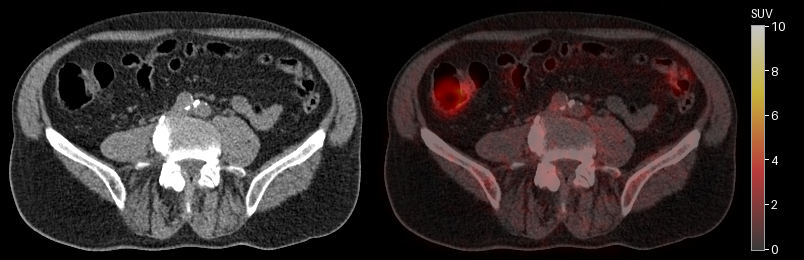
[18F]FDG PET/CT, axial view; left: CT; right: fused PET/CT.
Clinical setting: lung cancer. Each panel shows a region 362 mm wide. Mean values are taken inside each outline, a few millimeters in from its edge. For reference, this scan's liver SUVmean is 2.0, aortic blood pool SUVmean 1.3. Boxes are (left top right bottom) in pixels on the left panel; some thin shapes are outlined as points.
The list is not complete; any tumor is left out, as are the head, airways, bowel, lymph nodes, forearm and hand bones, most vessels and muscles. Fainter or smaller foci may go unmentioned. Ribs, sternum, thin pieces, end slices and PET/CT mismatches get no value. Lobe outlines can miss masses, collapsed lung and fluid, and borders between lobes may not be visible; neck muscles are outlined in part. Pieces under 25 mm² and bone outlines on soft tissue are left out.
Lower abdomen, at the iliac crests.
Left common iliac artery: (193 100 211 116). The right common iliac artery is at (178 93 194 110). Left deep back muscles (195 191 241 235): SUVmean 0.6. The right deep back muscles are at (128 180 180 235), SUVmean 0.6. The left gluteus medius is at (261 157 320 209), SUVmean 0.6. Right gluteus medius outline 56,156 66,157 97,174 106,186 109,199 102,201 65,172: SUVmean 0.5. The left psoas is at (216 117 257 162), SUVmean 0.9. The right psoas is at (102 126 151 161), SUVmean 0.6. Left ilium outline 319,128 324,131 323,144 308,158 279,172 266,185 254,212 248,216 245,197 252,180 295,151: SUVmean 1.1. Right ilium outline 48,126 85,156 115,171 126,193 123,209 119,209 110,189 94,170 50,144 45,135: SUVmean 1.0. Vertebrae (parts of two levels) (153 117 166 152) and outline 213,145 220,149 219,165 237,166 243,169 244,175 221,168 215,184 211,176 201,173 207,162 188,156 175,159 174,164 180,168 172,170 161,184 159,182 162,165 172,158 175,151 and (136 162 149 168) and (164 173 183 190) and (199 174 212 185): SUVmean 1.2.
There is also increased uptake at (80 88 88 105) (peak SUV 4.9 in this picture), outside the named organs.